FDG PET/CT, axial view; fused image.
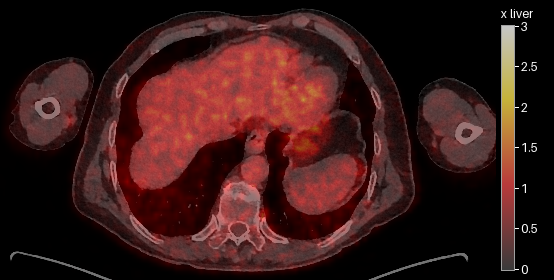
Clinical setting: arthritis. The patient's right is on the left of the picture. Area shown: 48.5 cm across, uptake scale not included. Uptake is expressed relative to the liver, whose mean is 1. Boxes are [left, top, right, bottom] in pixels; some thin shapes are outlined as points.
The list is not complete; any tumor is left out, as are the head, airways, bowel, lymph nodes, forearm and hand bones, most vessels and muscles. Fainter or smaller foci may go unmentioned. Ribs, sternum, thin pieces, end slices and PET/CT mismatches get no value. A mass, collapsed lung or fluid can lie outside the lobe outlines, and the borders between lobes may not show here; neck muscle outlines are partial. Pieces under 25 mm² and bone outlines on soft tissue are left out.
Lower chest and upper abdomen.
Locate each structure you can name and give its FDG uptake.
| Structure | Location | Uptake |
|---|---|---|
| liver | [128, 35, 290, 191] | here 1.0 times the whole liver's mean |
| left lower lobe | outline 274,132 285,135 279,147 285,166 278,186 285,203 302,216 316,218 344,209 368,178 364,195 344,225 315,238 286,237 271,228 266,220 263,193 269,178 266,144 and [362, 115, 374, 166] | mean uptake 0.3 times the liver's |
| right lower lobe | [116, 115, 245, 235] | mean uptake 0.4 times the liver's |
| right middle lobe | outline 194,37 201,38 204,45 177,57 166,68 151,73 136,90 132,116 119,119 120,98 131,75 163,47 | mean uptake 0.1 times the liver's |
| left upper lobe | [340, 63, 374, 117] | mean uptake 0.1 times the liver's |
| spleen | [286, 153, 358, 214] | mean uptake 0.7 times the liver's |
| myocardium | [282, 65, 338, 130] | mean uptake 1.2 times the liver's |
| right ventricle | [284, 53, 312, 78] | - |
| aorta | [242, 155, 268, 182] | mean uptake 0.9 times the liver's |
| inferior vena cava | [211, 121, 236, 140] | mean uptake 0.9 times the liver's |
| left deep back muscles | [242, 245, 303, 261] | mean uptake 0.3 times the liver's |
| right deep back muscles | [182, 244, 232, 258] | mean uptake 0.4 times the liver's |
| left humerus | [455, 123, 483, 143] | mean uptake 0.3 times the liver's |
| right humerus | [34, 97, 60, 119] | mean uptake 0.3 times the liver's |
| sternum | [253, 25, 266, 28] | - |
| vertebra | [210, 183, 264, 248] | mean uptake 0.7 times the liver's |
| right ribs | [116, 74, 127, 97] and [108, 122, 117, 146] and [110, 162, 117, 190] and [193, 216, 217, 240] and [131, 218, 163, 243] | - |
| left ribs | [370, 88, 380, 109] and [375, 134, 380, 155] and [367, 173, 375, 201] and [259, 219, 286, 243] and [316, 222, 351, 246] | - |